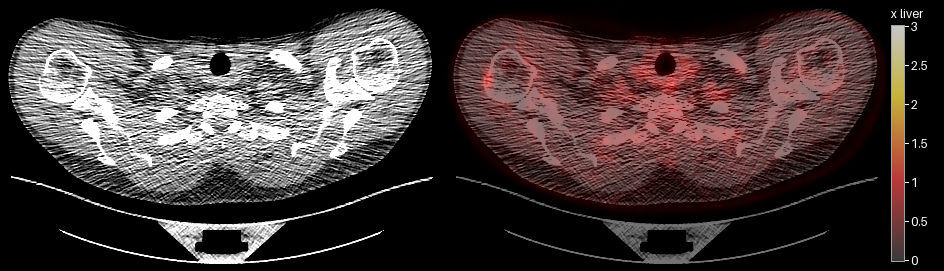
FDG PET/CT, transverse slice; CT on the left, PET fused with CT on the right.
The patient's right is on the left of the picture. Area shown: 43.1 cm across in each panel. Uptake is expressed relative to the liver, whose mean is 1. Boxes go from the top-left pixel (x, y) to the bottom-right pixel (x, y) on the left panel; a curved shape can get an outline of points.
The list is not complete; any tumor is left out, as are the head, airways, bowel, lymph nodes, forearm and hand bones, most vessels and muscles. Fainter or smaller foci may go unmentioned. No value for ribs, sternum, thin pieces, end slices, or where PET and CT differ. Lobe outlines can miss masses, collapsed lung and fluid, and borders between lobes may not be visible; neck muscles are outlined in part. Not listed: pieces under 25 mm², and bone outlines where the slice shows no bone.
Lower neck and top of the chest.
[{"structure": "left thyroid lobe", "location": "(233, 73) to (240, 83)"}, {"structure": "right thyroid lobe", "location": "(200, 70) to (209, 82)"}, {"structure": "left deep back muscles", "location": "(227, 137) to (256, 166)", "uptake": "mean uptake 0.4 times the liver's"}, {"structure": "right deep back muscles", "location": "(187, 137) to (216, 166)", "uptake": "mean uptake 0.4 times the liver's"}, {"structure": "left clavicle", "location": "(268, 50) to (302, 72)", "uptake": "mean uptake 0.5 times the liver's"}, {"structure": "right clavicle", "location": "(152, 56) to (172, 70)"}, {"structure": "left humerus", "location": "(351, 38) to (399, 92)", "uptake": "mean uptake 0.4 times the liver's"}, {"structure": "right humerus", "location": "(38, 49) to (91, 103)", "uptake": "mean uptake 0.3 times the liver's"}, {"structure": "left scapula", "location": "(321, 57) to (372, 133) and (329, 141) to (347, 156) and (293, 142) to (312, 150) and (315, 122) to (328, 127)", "uptake": "mean uptake 0.4 times the liver's"}, {"structure": "right scapula", "location": "(70, 87) to (118, 164) and (142, 154) to (150, 162)", "uptake": "mean uptake 0.4 times the liver's"}, {"structure": "vertebrae (parts of two levels)", "location": "(203, 96) to (236, 118) and (229, 121) to (256, 140) and (201, 125) to (213, 133) and (187, 131) to (202, 143)", "uptake": "mean uptake 0.7 times the liver's"}, {"structure": "right ribs", "location": "(188, 101) to (202, 110) and (157, 108) to (179, 121) and (158, 125) to (191, 144)"}, {"structure": "left ribs", "location": "(239, 102) to (247, 108) and (265, 102) to (283, 112) and (248, 121) to (286, 140)"}]